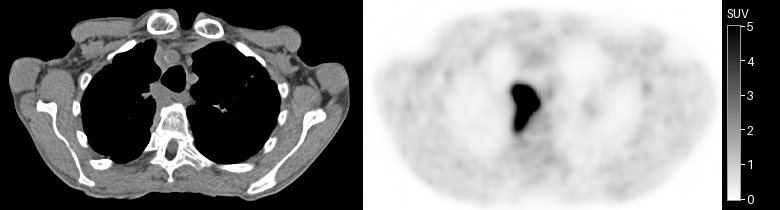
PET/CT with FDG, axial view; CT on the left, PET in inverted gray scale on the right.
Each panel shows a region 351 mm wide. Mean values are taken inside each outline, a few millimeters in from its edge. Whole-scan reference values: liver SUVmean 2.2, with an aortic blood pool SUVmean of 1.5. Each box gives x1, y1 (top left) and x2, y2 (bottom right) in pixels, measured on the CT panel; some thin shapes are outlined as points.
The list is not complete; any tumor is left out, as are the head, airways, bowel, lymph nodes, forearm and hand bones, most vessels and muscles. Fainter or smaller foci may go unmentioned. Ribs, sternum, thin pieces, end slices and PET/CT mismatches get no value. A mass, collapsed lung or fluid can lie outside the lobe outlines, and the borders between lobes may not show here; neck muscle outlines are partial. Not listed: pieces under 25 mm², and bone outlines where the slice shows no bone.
Chest.
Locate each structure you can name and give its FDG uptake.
Left lower lobe, x1=191 y1=119 x2=271 y2=163, SUVmean about 0.4, well below the liver. Right lower lobe: x1=112 y1=138 x2=146 y2=162. Left upper lobe, x1=192 y1=59 x2=279 y2=126, SUVmean about 0.4, well below the liver. Right upper lobe x1=81 y1=47 x2=159 y2=156: SUVmean about 0.4, well below the liver. The left deep back muscles are at x1=175 y1=165 x2=200 y2=183, SUVmean about 0.8. Right deep back muscles x1=138 y1=165 x2=165 y2=183: SUVmean about 0.8. Left clavicle, x1=196 y1=19 x2=223 y2=38, SUVmean about 0.8. The right clavicle is at x1=147 y1=13 x2=175 y2=34, SUVmean about 0.9. Left scapula, outline 317,109 324,112 324,119 307,130 300,145 277,170 274,183 263,190 250,192 252,183 269,172 298,143 305,114, SUVmean about 0.9. Right scapula: outline 40,101 53,102 56,105 56,129 75,154 82,173 93,184 79,180 72,153 56,134 52,117 37,109. The vertebrae (parts of two levels) are at x1=157 y1=107 x2=188 y2=139 and outline 160,137 168,139 163,151 167,161 174,160 182,142 182,149 197,159 202,167 197,169 190,163 183,163 169,173 159,163 151,163 149,161 160,147, SUVmean about 1.5. The right ribs are at x1=107 y1=40 x2=134 y2=58 and x1=81 y1=74 x2=91 y2=89 and x1=74 y1=102 x2=79 y2=115 and x1=78 y1=131 x2=86 y2=146 and x1=145 y1=134 x2=156 y2=151 and x1=90 y1=159 x2=111 y2=169. The left ribs are at x1=237 y1=44 x2=265 y2=66 and x1=278 y1=84 x2=287 y2=96 and x1=278 y1=111 x2=285 y2=124 and x1=186 y1=137 x2=210 y2=164 and x1=264 y1=139 x2=274 y2=152 and x1=212 y1=162 x2=251 y2=170.
There is a focus of increased uptake in the chest, near the midline, next to the right upper lobe and the spine (peak over SUV 5, where the scale ends), at x1=147 y1=83 x2=177 y2=133.